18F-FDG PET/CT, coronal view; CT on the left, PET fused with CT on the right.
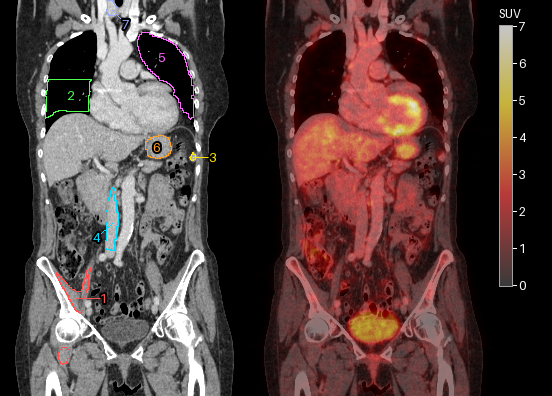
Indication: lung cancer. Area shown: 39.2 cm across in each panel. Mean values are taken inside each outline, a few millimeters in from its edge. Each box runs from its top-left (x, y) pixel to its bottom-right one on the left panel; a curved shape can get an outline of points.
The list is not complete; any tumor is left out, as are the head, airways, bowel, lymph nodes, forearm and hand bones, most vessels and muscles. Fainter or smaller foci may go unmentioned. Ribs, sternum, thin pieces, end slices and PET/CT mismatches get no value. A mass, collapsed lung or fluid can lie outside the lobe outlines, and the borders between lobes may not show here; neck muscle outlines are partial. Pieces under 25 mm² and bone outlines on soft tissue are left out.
The plane lies in the middle of the trunk.
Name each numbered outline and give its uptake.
1: right iliopsoas, SUVmean 0.9
2: right middle lobe, SUVmean 0.4
3: spleen
4: inferior vena cava, SUVmean 1.5
5: left upper lobe, SUVmean 0.5
6: stomach, SUVmean 3.2; within 1 cm of its outline or inside it: peak SUV 6.2 in this picture
7: right thyroid lobe, SUVmean 1.4
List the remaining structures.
Left adrenal gland: (139, 173) to (146, 188)
Urinary bladder: (101, 319) to (147, 342); peak SUV 5.0 in this picture
Gallbladder: (82, 166) to (86, 170)
Liver: (43, 112) to (146, 186); SUVmean 2.8
Left lower lobe: (185, 113) to (187, 117)
Right lower lobe: outline (59, 111) (67, 112) (59, 115) (53, 121) (51, 121) (50, 125) (46, 129) (45, 119)
Right upper lobe: (48, 31) to (95, 78); SUVmean 0.5
Pancreas: (92, 172) to (110, 200) and (142, 160) to (161, 172); SUVmean 2.0
Left thyroid lobe: (118, 0) to (130, 16); SUVmean 1.3
Myocardium: outline (147, 81) (160, 81) (165, 84) (177, 103) (177, 110) (179, 111) (177, 121) (163, 132) (141, 130) (131, 120) (129, 111) (135, 113) (147, 126) (152, 127) (165, 126) (173, 117) (172, 104) (160, 88) (152, 86) (143, 90) (138, 89) (142, 83); SUVmean 2.9
Right atrium: (89, 81) to (127, 127); SUVmean 2.0
Left ventricle: (128, 87) to (173, 126); SUVmean 3.4
Right ventricle: (117, 114) to (139, 133); SUVmean 2.5
Aorta: (100, 38) to (132, 102) and (117, 174) to (134, 247); SUVmean 2.0
Left common iliac artery: (114, 249) to (122, 265)
Left iliac artery: (153, 296) to (158, 303)
Right iliac artery: (98, 253) to (105, 260)
Right external iliac artery: (84, 300) to (90, 305)
Left external iliac or femoral vein: (152, 304) to (157, 313)
Left common iliac vein: (109, 254) to (112, 256)
Right iliac or femoral vein: (86, 306) to (91, 314)
Portal and splenic vein: (96, 163) to (108, 173) and (138, 162) to (143, 166)
Pulmonary artery: (119, 60) to (137, 78); SUVmean 2.2
Left gluteus medius: (196, 262) to (212, 322); SUVmean 0.7
Right gluteus medius: (28, 277) to (45, 331); SUVmean 0.7
Left gluteus minimus: (187, 275) to (201, 323); SUVmean 0.6
Right gluteus minimus: (42, 272) to (56, 329); SUVmean 0.7
Left iliopsoas: outline (187, 257) (188, 262) (184, 275) (165, 307) (159, 308) (159, 298) (150, 286) (145, 274) (145, 261) (153, 262) (161, 276) (162, 283) (165, 285) (177, 273) and (178, 349) to (188, 363); SUVmean 0.9
Left ilium and acetabulum: outline (196, 249) (202, 253) (203, 260) (191, 270) (185, 287) (184, 298) (182, 299) (184, 300) (186, 312) (170, 316) (162, 325) (163, 335) (159, 336) (153, 331) (152, 327) (166, 308) (178, 284) (185, 275) (192, 251); SUVmean 1.3
Left pubic bone: (131, 347) to (142, 361)
Right ilium and acetabulum: outline (42, 255) (48, 260) (50, 269) (63, 290) (67, 301) (76, 312) (88, 321) (100, 335) (100, 338) (94, 334) (82, 337) (80, 329) (72, 320) (59, 316) (61, 304) (54, 284) (48, 275) (37, 266) (37, 259); SUVmean 1.4
Right pubic bone: (103, 341) to (116, 359)
Left clavicle: (146, 15) to (154, 23)
Right clavicle: (81, 14) to (89, 23)
Left femur: (165, 314) to (204, 395); SUVmean 0.6
Right femur: (55, 318) to (78, 342) and (45, 370) to (61, 395); SUVmean 0.6
Right ribs: (70, 32) to (80, 37) and (56, 42) to (62, 45) and (47, 54) to (52, 61) and (43, 75) to (47, 81) and (42, 89) to (44, 95) and (42, 104) to (45, 113) and (40, 127) to (44, 136) and (37, 149) to (41, 155) and (42, 173) to (44, 180) and (46, 199) to (47, 203)
Left ribs: (150, 31) to (162, 35) and (168, 38) to (177, 43) and (183, 51) to (188, 58) and (189, 70) to (193, 76) and (194, 87) to (198, 91) and (194, 98) to (198, 106) and (194, 120) to (198, 129) and (196, 142) to (199, 150) and (197, 165) to (198, 173) and (192, 194) to (196, 199)
Increased uptake in or close to the urinary bladder lies at (102, 315) to (137, 338) and (134, 324) to (146, 336); brightest of these: peak SUV 5.0 in this picture.